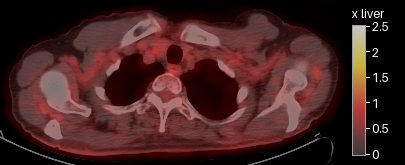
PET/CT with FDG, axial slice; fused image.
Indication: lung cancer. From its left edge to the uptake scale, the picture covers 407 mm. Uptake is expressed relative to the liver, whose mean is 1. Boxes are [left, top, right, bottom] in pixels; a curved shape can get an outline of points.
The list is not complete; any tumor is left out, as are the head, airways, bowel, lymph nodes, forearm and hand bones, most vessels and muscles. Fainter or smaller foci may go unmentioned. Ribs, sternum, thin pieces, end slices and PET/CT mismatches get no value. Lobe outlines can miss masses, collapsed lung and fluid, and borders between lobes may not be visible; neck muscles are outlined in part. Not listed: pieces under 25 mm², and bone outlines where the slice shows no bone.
Lower neck and top of the chest.
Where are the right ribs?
At [107, 61, 118, 75] and [96, 88, 105, 99] and [106, 103, 138, 113].
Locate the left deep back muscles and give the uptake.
At [167, 112, 191, 132]; mean uptake 0.4 times the liver's.
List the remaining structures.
Right scapula: [47, 94, 90, 116] and [45, 120, 61, 138]; mean uptake 0.3 times the liver's
Vertebrae (parts of two levels): [153, 73, 180, 93] and [150, 95, 157, 100] and outline 149,97 151,101 152,99 158,99 163,103 170,101 180,103 168,111 162,131 159,130 161,123 159,110 149,100 and [173, 98, 179, 102] and [137, 103, 149, 112] and [179, 105, 192, 119]; mean uptake 0.5 times the liver's
Left clavicle: [186, 26, 219, 45]; mean uptake 0.2 times the liver's
Right clavicle: [120, 20, 158, 48]; mean uptake 0.2 times the liver's
Left ribs: [218, 61, 233, 77] and [237, 88, 246, 102] and [182, 96, 205, 120] and [221, 109, 243, 123]
Right deep back muscles: [136, 108, 158, 128]; mean uptake 0.4 times the liver's
Right upper lobe: [105, 55, 163, 104]; mean uptake 0.2 times the liver's
Left thyroid lobe: [182, 45, 191, 54]
Left upper lobe: [181, 60, 236, 118]; mean uptake 0.2 times the liver's
Left scapula: [264, 71, 306, 130]; mean uptake 0.3 times the liver's
Right humerus: [39, 69, 69, 101]; mean uptake 0.1 times the liver's
Right thyroid lobe: [156, 40, 172, 57]
Left humerus: [288, 62, 307, 78]